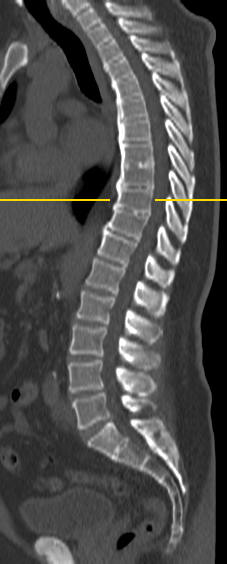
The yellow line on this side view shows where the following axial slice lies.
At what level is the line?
The slice is at T10.
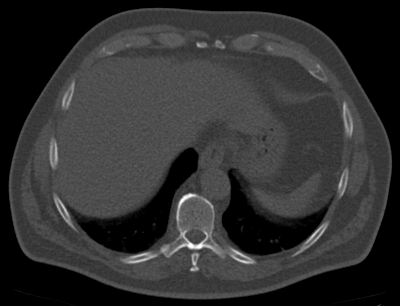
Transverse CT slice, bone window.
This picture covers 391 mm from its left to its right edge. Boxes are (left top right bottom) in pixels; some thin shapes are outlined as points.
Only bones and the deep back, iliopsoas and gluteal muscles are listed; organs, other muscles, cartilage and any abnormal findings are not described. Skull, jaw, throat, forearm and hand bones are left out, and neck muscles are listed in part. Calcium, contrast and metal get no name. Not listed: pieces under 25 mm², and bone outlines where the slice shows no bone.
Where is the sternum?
At (199 41 211 47) and (216 41 223 47).
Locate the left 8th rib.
At (337 169 346 199).
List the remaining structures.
Left deep back muscles: (200 252 248 277)
Left 10th rib: (226 247 254 263)
T10 vertebra: (163 194 223 257)
Left 9th rib: (292 223 326 256)
Right 7th rib: (63 83 74 109)
Left 6th rib: (310 65 326 82)
Part of T9: (190 252 199 270)
Left 7th rib: (343 103 351 137)
Right 9th rib: (53 195 77 231)
Right deep back muscles: (141 252 189 274)
Right 6th rib: (101 47 112 54)
Right 10th rib: (123 247 162 262)
Right 8th rib: (50 140 57 169)